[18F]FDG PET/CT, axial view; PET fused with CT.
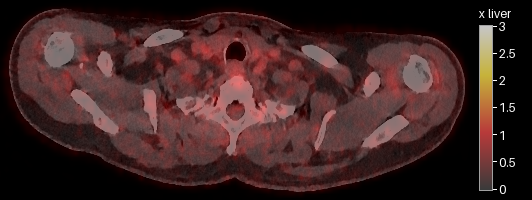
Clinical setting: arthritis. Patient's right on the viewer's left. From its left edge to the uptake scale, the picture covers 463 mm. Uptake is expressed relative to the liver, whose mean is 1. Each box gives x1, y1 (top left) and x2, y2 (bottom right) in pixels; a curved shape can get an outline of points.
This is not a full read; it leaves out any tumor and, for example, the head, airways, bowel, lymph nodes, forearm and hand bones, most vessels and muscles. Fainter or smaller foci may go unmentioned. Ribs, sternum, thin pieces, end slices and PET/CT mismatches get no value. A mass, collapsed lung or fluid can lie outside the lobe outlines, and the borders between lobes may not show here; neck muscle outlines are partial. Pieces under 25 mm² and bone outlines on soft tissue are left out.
Level of the thoracic inlet.
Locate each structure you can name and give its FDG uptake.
| Structure | Location | Uptake |
|---|---|---|
| left thyroid lobe | x1=249 y1=44 x2=262 y2=62 | - |
| right thyroid lobe | x1=212 y1=36 x2=231 y2=55 | - |
| left deep back muscles | x1=240 y1=125 x2=271 y2=155 | mean uptake 0.4 times the liver's |
| right deep back muscles | x1=192 y1=121 x2=225 y2=152 | mean uptake 0.4 times the liver's |
| left clavicle | x1=298 y1=43 x2=334 y2=65 | mean uptake 0.2 times the liver's |
| right clavicle | x1=147 y1=27 x2=185 y2=45 | mean uptake 0.1 times the liver's |
| left humerus | x1=401 y1=53 x2=435 y2=95 | mean uptake 0.2 times the liver's |
| right humerus | x1=41 y1=26 x2=77 y2=71 | mean uptake 0.1 times the liver's |
| left scapula | x1=362 y1=67 x2=395 y2=102 and x1=359 y1=116 x2=404 y2=151 and x1=318 y1=113 x2=337 y2=148 | mean uptake 0.4 times the liver's |
| right scapula | x1=77 y1=46 x2=113 y2=83 and outline 74,90 88,93 119,124 122,134 112,134 101,128 95,116 75,100 and x1=126 y1=92 x2=154 y2=128 | mean uptake 0.3 times the liver's |
| vertebrae (parts of two levels) | x1=220 y1=78 x2=252 y2=95 and outline 220,95 234,99 225,109 230,122 241,120 244,110 236,101 249,96 255,109 271,118 271,121 258,121 247,126 238,135 232,155 227,155 226,151 229,146 226,130 214,120 198,117 212,109 | mean uptake 0.5 times the liver's |
| right rib | x1=177 y1=95 x2=213 y2=113 | - |
| left rib | x1=261 y1=101 x2=294 y2=118 | - |